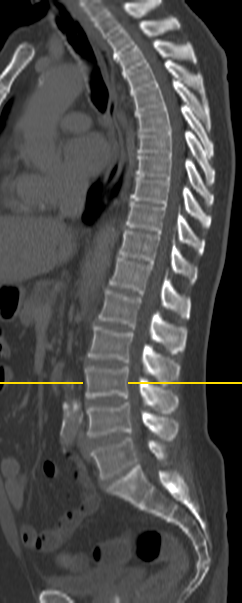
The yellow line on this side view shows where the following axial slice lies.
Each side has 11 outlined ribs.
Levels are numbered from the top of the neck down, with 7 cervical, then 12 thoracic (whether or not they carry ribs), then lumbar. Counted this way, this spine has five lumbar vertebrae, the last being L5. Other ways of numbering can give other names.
The slice is at L3.
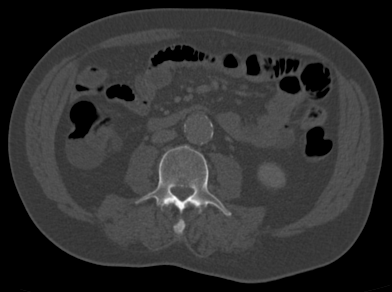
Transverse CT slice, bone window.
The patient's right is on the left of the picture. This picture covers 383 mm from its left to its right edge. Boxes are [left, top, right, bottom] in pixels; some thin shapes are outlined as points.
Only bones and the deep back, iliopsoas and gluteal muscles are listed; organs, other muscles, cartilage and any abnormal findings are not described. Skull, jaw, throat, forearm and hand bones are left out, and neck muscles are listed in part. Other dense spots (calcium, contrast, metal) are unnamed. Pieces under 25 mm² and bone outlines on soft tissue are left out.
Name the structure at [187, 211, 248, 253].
Left deep back muscles.
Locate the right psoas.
At [127, 146, 156, 191].
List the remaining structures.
Part of L2: [175, 220, 183, 231]
Right deep back muscles: [109, 205, 174, 247]
L3 vertebra: [135, 146, 230, 215]
Left psoas: [212, 155, 240, 199]